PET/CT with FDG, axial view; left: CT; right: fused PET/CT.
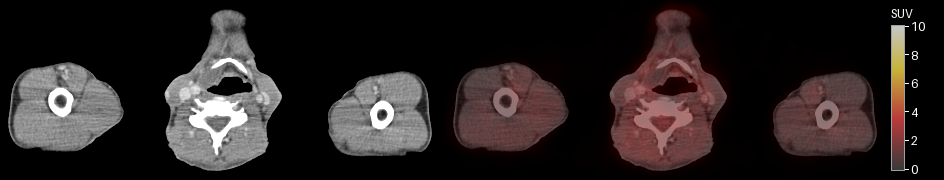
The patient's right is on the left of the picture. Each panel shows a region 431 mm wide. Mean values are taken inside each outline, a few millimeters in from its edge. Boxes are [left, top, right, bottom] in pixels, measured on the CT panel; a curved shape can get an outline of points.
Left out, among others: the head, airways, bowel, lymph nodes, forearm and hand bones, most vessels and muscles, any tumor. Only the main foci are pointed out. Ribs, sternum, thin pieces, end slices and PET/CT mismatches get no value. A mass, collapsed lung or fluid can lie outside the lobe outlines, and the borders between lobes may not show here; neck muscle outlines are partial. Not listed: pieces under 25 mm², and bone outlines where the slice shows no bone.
Level of the middle cervical spine.
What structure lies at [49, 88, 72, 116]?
Right humerus, SUVmean about 0.8.
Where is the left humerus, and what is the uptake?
At [370, 101, 393, 129]; SUVmean about 0.7.
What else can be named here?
Cervical vertebra: outline 196,99 201,103 235,103 232,110 243,109 246,114 243,122 227,129 217,153 210,131 190,122 190,117 196,114 192,108 199,112 204,110; SUVmean about 1.5